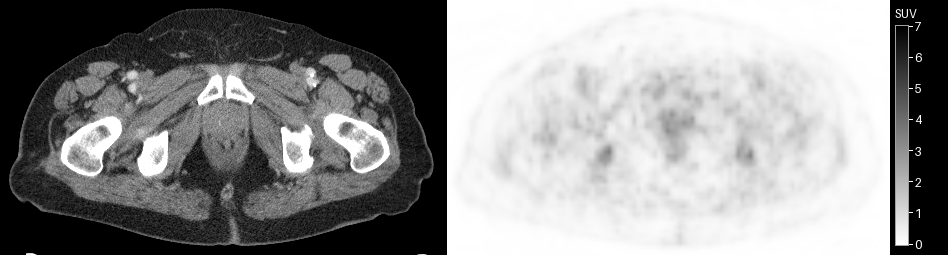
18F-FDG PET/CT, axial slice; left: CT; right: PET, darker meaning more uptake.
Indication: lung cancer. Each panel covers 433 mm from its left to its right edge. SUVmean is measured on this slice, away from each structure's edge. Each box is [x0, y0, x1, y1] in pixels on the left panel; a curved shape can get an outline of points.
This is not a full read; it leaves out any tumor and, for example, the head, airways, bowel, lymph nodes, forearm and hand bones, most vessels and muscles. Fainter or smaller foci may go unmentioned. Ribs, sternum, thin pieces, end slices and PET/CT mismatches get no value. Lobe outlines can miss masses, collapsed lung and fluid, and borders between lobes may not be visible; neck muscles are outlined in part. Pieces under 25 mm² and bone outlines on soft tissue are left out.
Pelvis.
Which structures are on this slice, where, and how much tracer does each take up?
The left gluteus maximus is at [247, 174, 375, 219], SUVmean 0.8. The right gluteus maximus is at [70, 177, 206, 219], SUVmean 0.7. Left iliopsoas [321, 80, 353, 110]: SUVmean 1.0. The right iliopsoas is at [94, 86, 123, 111], SUVmean 0.8. The left ischium is at [281, 127, 312, 173], SUVmean 1.9. Left pubic bone [227, 74, 253, 103]: SUVmean 1.6. Right ischium, [137, 132, 167, 177], SUVmean 1.9. Right pubic bone [197, 75, 221, 105]: SUVmean 1.9. The left femur is at [323, 113, 389, 172], SUVmean 0.8. Right femur, [61, 116, 121, 176], SUVmean 0.9.